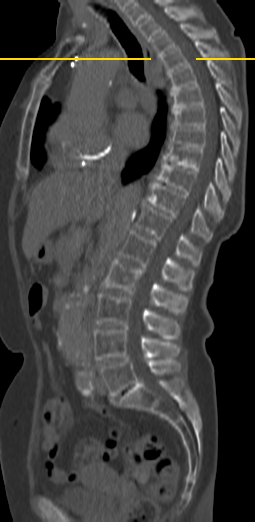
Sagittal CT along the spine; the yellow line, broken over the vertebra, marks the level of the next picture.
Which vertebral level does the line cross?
The slice is at T4.
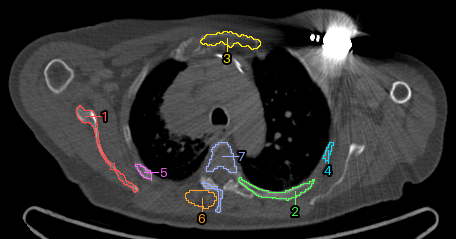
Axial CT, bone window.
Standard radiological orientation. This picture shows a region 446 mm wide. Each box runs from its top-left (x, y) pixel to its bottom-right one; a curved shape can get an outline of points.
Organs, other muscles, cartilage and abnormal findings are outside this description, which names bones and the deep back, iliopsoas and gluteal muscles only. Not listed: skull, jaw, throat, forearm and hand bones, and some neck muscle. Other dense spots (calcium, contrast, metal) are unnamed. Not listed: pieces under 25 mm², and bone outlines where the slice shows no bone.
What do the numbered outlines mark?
1: right scapula
2: left 5th rib
3: sternum
4: left 4th rib
5: right 4th rib
6: right deep back muscles
7: T4 vertebra
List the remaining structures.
Part of T5: (223, 179) to (251, 197) and (203, 178) to (216, 185)
Left 2nd rib: (289, 50) to (305, 66)
Left 3rd rib: (328, 95) to (336, 123)
Right 1st rib: (171, 54) to (184, 60)
Right 2nd rib: (128, 67) to (147, 97)
Right 3rd rib: (124, 126) to (130, 146)
Left humerus: (390, 80) to (411, 103)
Right humerus: (44, 59) to (74, 96)
Left scapula: outline (353, 142) (363, 144) (364, 147) (358, 156) (353, 156) (348, 162) (339, 187) (333, 190) (331, 195) (325, 195) (312, 203) (315, 193) (330, 187) (340, 177)
Left deep back muscles: (225, 193) to (253, 211)